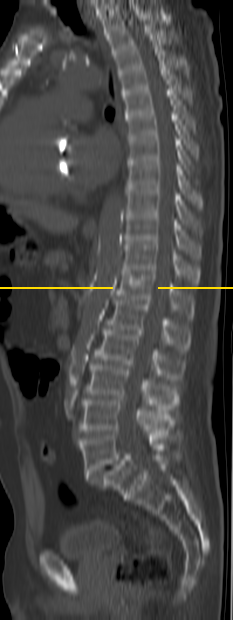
The yellow line on this side view shows where the following axial slice lies.
The line crosses the T12 vertebral body.
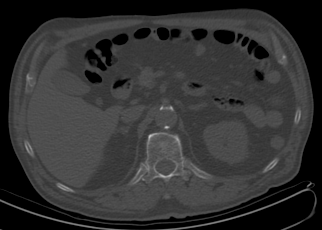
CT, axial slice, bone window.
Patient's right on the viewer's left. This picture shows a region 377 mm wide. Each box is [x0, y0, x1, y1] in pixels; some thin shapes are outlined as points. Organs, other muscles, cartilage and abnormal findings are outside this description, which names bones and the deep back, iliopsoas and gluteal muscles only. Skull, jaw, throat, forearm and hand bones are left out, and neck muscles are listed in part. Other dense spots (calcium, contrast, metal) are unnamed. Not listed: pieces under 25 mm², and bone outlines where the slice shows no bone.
The T12 vertebra is at [142, 132, 190, 182]. Left 10th rib at [295, 109, 300, 124]. Left 11th rib: [263, 159, 278, 172]. The left 12th rib is at [188, 165, 211, 178]. The right 9th rib is at [26, 79, 32, 91]. Right 10th rib: [25, 141, 33, 156]. The right 11th rib is at [56, 183, 73, 192]. Right 12th rib: [129, 164, 145, 184]. Left deep back muscles: [172, 180, 235, 204]. Right deep back muscles at [103, 182, 161, 208].